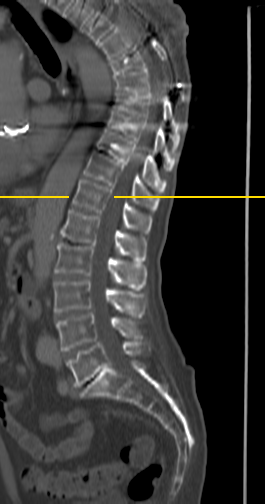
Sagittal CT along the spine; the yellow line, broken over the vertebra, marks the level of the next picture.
The line runs through the body of T12.
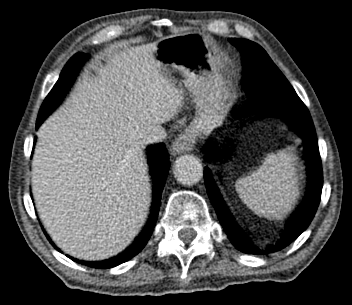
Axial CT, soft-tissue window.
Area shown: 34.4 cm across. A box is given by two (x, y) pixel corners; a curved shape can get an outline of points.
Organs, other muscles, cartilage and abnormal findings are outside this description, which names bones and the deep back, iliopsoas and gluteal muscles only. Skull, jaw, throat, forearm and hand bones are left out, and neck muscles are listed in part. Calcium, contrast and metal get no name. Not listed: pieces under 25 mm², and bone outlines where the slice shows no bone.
Part of T11 at outline (173, 244) (178, 244) (185, 250) (193, 246) (204, 250) (204, 253) (196, 254) (189, 261) (184, 276) (182, 276) (184, 269) (181, 260) (164, 249). T12 vertebra: (157, 192)-(213, 257). Sternum: (158, 19)-(169, 24). The left deep back muscles are at (191, 255)-(243, 279). The right deep back muscles are at (125, 257)-(178, 282). Right ribs: (42, 75)-(58, 97) and (25, 137)-(32, 157) and (24, 195)-(35, 219) and (157, 225)-(161, 232) and (54, 252)-(84, 269) and (110, 260)-(135, 273). Left ribs: (293, 83)-(309, 105) and (319, 140)-(326, 160) and (321, 184)-(329, 205) and (212, 223)-(221, 240) and (287, 230)-(309, 254) and (239, 257)-(264, 265).